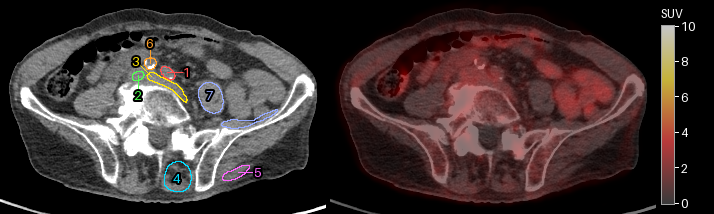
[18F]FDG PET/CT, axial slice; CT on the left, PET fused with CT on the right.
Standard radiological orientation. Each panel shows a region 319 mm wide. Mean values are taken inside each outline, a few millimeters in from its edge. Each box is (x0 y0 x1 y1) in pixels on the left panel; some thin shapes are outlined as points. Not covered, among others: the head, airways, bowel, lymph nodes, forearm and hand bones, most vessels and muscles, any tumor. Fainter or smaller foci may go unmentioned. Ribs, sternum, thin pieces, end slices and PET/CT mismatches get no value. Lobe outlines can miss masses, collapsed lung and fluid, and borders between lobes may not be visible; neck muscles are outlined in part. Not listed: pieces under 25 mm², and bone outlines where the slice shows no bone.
Pelvic level.
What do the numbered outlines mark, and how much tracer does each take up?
1: left common iliac artery
2: right common iliac vein
3: left iliac vein
4: left deep back muscles, SUVmean 0.9
5: left gluteus maximus
6: right common iliac artery
7: left psoas and iliacus, SUVmean 0.7
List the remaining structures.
Right deep back muscles: (120 158 153 192); SUVmean 0.8
Left gluteus medius: outline 304,104 303,119 277,142 238,166 223,169 228,153 241,139 283,121; SUVmean 0.7
Right gluteus medius: outline 39,118 76,133 91,148 94,159 74,143 45,127; SUVmean 0.6
Right psoas: (75 84 114 115); SUVmean 0.7
Right iliacus: (65 115 85 122)
Left ilium: outline 301,74 313,84 311,95 282,119 238,136 217,163 212,185 197,191 195,171 207,146 223,129 243,130 275,116 287,102 295,80; SUVmean 1.3
Right ilium: outline 23,86 52,114 82,125 102,127 117,160 114,183 103,177 98,155 82,135 23,105 20,96; SUVmean 1.2
Sacrum: (175 130 218 157) and (104 127 117 143); SUVmean 1.2
Vertebra: (108 86 188 154); SUVmean 1.5